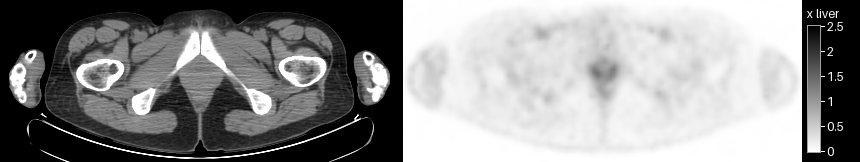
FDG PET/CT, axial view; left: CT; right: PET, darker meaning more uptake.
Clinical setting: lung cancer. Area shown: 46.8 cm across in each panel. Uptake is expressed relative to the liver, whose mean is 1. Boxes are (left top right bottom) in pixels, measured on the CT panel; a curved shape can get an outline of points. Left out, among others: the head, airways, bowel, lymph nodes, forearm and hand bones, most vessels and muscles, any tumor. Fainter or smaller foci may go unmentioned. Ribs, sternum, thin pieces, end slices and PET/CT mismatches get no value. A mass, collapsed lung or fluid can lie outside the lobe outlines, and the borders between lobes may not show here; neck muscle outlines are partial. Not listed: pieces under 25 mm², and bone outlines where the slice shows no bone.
Pelvis.
[{"structure": "left gluteus maximus", "location": "(226 91 321 134)", "uptake": "mean uptake 0.2 times the liver's"}, {"structure": "right gluteus maximus", "location": "(79 94 175 132)", "uptake": "mean uptake 0.2 times the liver's"}, {"structure": "left iliopsoas", "location": "(272 38 287 55)"}, {"structure": "right iliopsoas", "location": "(114 38 128 58)", "uptake": "mean uptake 0.3 times the liver's"}, {"structure": "left pubic bone", "location": "outline 203,32 208,33 224,65 235,79 201,53"}, {"structure": "left ischium", "location": "(242 86 270 114)", "uptake": "mean uptake 0.4 times the liver's"}, {"structure": "right pubic bone", "location": "outline 191,31 198,35 199,51 172,73"}, {"structure": "right ischium", "location": "(132 88 154 114)", "uptake": "mean uptake 0.4 times the liver's"}, {"structure": "left femur", "location": "(279 55 325 86)", "uptake": "mean uptake 0.2 times the liver's"}, {"structure": "right femur", "location": "(77 59 123 90)", "uptake": "mean uptake 0.3 times the liver's"}]